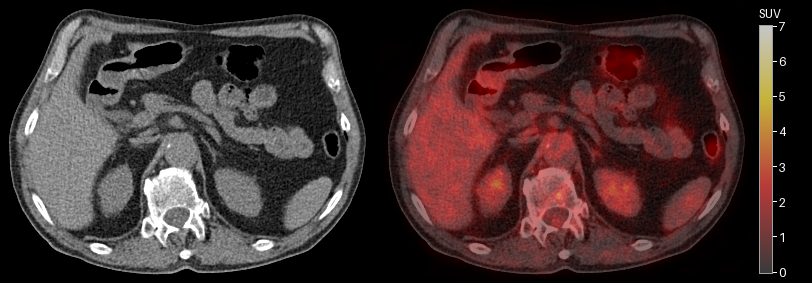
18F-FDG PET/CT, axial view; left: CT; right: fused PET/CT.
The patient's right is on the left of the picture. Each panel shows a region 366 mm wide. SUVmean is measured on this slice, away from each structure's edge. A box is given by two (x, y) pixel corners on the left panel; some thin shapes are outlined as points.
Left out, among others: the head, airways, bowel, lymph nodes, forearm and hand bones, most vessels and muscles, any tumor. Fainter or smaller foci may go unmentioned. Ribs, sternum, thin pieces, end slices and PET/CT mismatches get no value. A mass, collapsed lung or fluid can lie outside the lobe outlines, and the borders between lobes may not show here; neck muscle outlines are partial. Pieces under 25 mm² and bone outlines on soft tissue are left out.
The slice passes through the abdomen.
Outlined structures:
- Left adrenal gland: (202, 137)-(216, 159)
- Left kidney: (214, 168)-(262, 216); SUVmean 2.3
- Right kidney: (97, 165)-(133, 215); SUVmean 2.2
- Liver: (29, 33)-(118, 229) and (128, 43)-(141, 49); SUVmean 1.9
- Pancreas: (142, 93)-(167, 113); SUVmean 1.1
- Spleen: (285, 176)-(332, 229); SUVmean 1.4
- Stomach: (97, 40)-(185, 89); SUVmean 0.9
- Aorta: (165, 134)-(198, 166); SUVmean 1.7
- Inferior vena cava: (131, 136)-(153, 144)
- Portal and splenic vein: outline (166, 105) (185, 105) (195, 108) (213, 122) (211, 125) (213, 130) (211, 132) (205, 123) (181, 110) (163, 112) (163, 107) and (132, 111)-(156, 126)
- Left deep back muscles: (194, 230)-(251, 261); SUVmean 0.7
- Right deep back muscles: (116, 241)-(176, 264); SUVmean 0.8
- Vertebrae (parts of two levels): (143, 168)-(204, 244) and (180, 251)-(190, 258); SUVmean 1.6
- Right ribs: (46, 70)-(54, 76) and (26, 110)-(38, 133) and (32, 194)-(51, 223) and (141, 218)-(153, 236) and (89, 244)-(110, 253)
- Left ribs: (329, 79)-(338, 89) and (340, 113)-(348, 129) and (320, 190)-(341, 218) and (202, 204)-(208, 215) and (254, 241)-(273, 249)